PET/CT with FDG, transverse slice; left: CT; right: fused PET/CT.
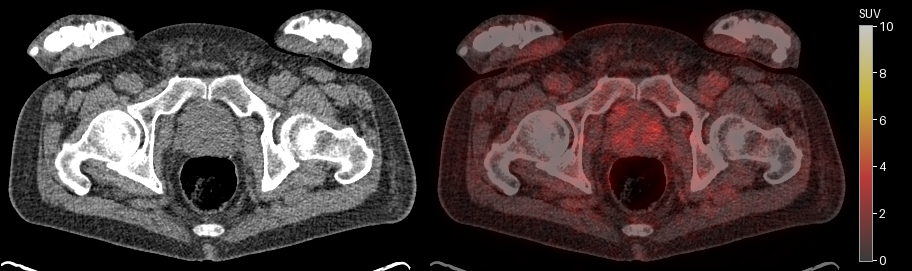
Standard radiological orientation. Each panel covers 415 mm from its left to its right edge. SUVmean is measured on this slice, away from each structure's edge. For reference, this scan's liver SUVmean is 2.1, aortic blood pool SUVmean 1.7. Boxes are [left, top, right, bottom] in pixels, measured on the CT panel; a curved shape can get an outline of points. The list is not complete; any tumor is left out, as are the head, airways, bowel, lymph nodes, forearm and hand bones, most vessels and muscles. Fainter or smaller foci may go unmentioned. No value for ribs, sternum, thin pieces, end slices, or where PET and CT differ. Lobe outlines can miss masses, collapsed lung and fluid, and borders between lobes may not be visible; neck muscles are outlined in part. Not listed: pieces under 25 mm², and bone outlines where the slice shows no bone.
The slice passes through the pelvis.
Urinary bladder [182, 103, 225, 120]: peak SUV 3.3 in this picture. The left femoral artery is at [291, 78, 298, 85]. The right femoral artery is at [115, 75, 127, 88]. Left femoral vein [269, 76, 288, 94]: SUVmean 1.6, below the liver. The right femoral vein is at [126, 75, 142, 92], SUVmean 1.2, below the liver. The left gluteus maximus is at outline 359,186 368,186 370,191 356,205 274,226 248,237 237,238 231,234 243,218 269,204, SUVmean 0.9. The right gluteus maximus is at outline 48,184 75,198 107,199 112,203 156,210 173,219 184,235 172,238 116,218 74,211 49,200 45,192, SUVmean 0.8. Right gluteus medius at [46, 147, 53, 163]. Left iliopsoas [294, 86, 336, 121]: SUVmean 0.9. The right iliopsoas is at [85, 86, 116, 105], SUVmean 0.8. Left acetabulum, ischium and pubic bone outline 228,75 241,76 244,85 264,102 271,115 278,113 271,124 271,138 275,144 287,147 298,162 295,169 268,191 262,189 265,172 260,138 265,126 262,115 256,111 239,115 224,101 209,97 209,84: SUVmean 1.4. Right acetabulum, ischium and pubic bone outline 174,76 201,79 205,92 204,97 191,95 176,111 162,115 156,121 153,171 161,182 161,192 155,192 109,168 108,164 141,149 145,141 145,129 138,118 129,114 128,106 159,95: SUVmean 1.3. Coccyx or lowest sacrum at [199, 224, 221, 235]. Left femur [280, 113, 373, 183]: SUVmean 0.7. Right femur, [55, 110, 139, 194], SUVmean 0.7.